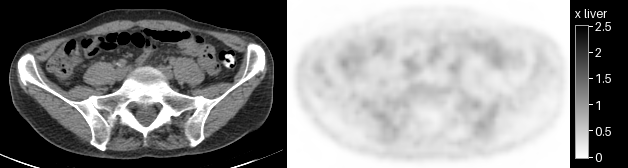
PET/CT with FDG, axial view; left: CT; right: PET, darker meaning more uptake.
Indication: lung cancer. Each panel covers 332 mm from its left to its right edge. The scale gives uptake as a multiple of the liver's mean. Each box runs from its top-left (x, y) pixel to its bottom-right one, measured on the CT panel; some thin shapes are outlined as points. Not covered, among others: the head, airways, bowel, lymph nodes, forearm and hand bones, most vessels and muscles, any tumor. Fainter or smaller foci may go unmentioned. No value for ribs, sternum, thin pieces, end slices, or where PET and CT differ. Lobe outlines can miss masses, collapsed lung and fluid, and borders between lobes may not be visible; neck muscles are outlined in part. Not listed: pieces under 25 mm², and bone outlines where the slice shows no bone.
The slice passes through the pelvis.
Outlined structures:
Left iliac artery: (169, 58) to (173, 64)
Right iliac artery: (117, 59) to (126, 66)
Left iliac vein: (158, 65) to (172, 78)
Right iliac vein: (116, 67) to (126, 79)
Left deep back muscles: (151, 128) to (183, 148); mean uptake 0.3 times the liver's
Right deep back muscles: (110, 129) to (139, 150); mean uptake 0.4 times the liver's
Left gluteus medius: outline (257, 74) (260, 81) (246, 101) (218, 130) (209, 133) (206, 127) (215, 108); mean uptake 0.3 times the liver's
Right gluteus medius: outline (27, 85) (34, 86) (81, 116) (88, 126) (87, 134) (81, 136) (60, 123) (27, 92); mean uptake 0.3 times the liver's
Left psoas: (172, 58) to (202, 84); mean uptake 0.3 times the liver's
Left iliacus: outline (243, 62) (244, 69) (241, 76) (224, 91) (213, 96) (204, 96) (200, 93) (207, 87) (230, 81)
Right iliopsoas: (50, 63) to (115, 98); mean uptake 0.4 times the liver's
Left ilium: outline (250, 44) (258, 46) (263, 52) (262, 69) (209, 110) (202, 127) (203, 138) (192, 145) (186, 135) (186, 123) (197, 109) (200, 97) (211, 100) (218, 98) (242, 78); mean uptake 0.6 times the liver's
Right ilium: outline (28, 54) (33, 57) (40, 78) (51, 89) (74, 102) (91, 97) (92, 106) (109, 127) (108, 140) (103, 150) (91, 143) (91, 128) (74, 106) (49, 91) (22, 80) (18, 63); mean uptake 0.6 times the liver's
Sacrum: (92, 78) to (199, 137); mean uptake 0.6 times the liver's